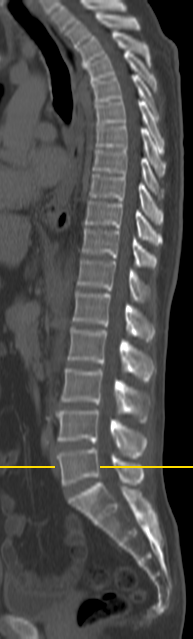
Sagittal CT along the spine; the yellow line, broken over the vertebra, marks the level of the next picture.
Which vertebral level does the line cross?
The slice is at L5.
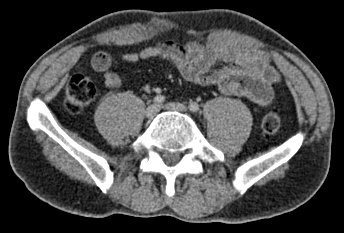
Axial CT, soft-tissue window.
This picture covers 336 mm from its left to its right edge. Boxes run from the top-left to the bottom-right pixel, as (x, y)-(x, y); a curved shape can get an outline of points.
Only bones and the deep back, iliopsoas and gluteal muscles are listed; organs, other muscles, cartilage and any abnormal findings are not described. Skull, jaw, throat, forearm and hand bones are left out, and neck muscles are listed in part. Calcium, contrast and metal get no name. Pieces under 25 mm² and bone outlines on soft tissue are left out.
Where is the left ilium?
Outline (299, 132) (303, 133) (303, 140) (291, 157) (251, 183) (241, 194) (235, 188) (235, 173) (242, 164) (271, 152).
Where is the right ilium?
Outline (36, 98) (44, 102) (55, 123) (74, 142) (107, 162) (112, 183) (106, 192) (58, 141) (43, 129) (31, 128) (27, 109).
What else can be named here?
Right iliacus: (70, 132)-(93, 148)
Left gluteus medius: (272, 170)-(284, 180)
Right deep back muscles: (115, 167)-(163, 209)
L5 vertebra: (133, 112)-(223, 160) and outline (151, 155) (157, 156) (167, 167) (177, 166) (189, 155) (198, 172) (176, 175) (174, 194) (168, 195) (167, 178) (158, 171) (144, 171)
Left psoas: (202, 98)-(249, 151)
Left deep back muscles: (176, 176)-(230, 214)
Right psoas: (96, 93)-(143, 141)
Right gluteus medius: outline (39, 133) (52, 139) (83, 167) (89, 176) (89, 185) (78, 182) (54, 165) (36, 140)